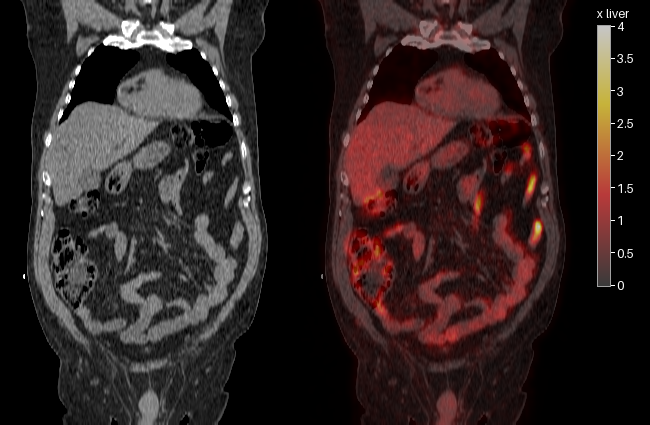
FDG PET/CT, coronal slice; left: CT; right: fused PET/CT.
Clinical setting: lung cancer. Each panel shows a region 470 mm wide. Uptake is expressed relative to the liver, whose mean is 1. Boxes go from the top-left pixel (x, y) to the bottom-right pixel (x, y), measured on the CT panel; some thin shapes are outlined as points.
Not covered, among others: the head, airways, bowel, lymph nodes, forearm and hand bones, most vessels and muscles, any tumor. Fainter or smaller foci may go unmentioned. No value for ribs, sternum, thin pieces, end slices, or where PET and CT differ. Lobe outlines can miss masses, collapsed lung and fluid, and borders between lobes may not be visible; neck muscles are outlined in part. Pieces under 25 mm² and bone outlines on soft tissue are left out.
The plane lies in the front part of the trunk.
[{"structure": "gallbladder", "location": "(80, 169) to (100, 190)", "uptake": "about 0.5 x liver"}, {"structure": "liver", "location": "(47, 100) to (158, 205)", "uptake": "here 1.0 times the whole liver's mean"}, {"structure": "lower lobe of the right lung", "location": "(62, 103) to (73, 118)"}, {"structure": "middle lobe of the right lung", "location": "(71, 81) to (117, 105)", "uptake": "about 0.2 x liver"}, {"structure": "upper lobe of the left lung", "location": "outline (186, 50) (196, 50) (200, 58) (207, 62) (213, 72) (213, 77) (220, 87) (230, 118) (229, 115) (225, 115) (225, 112) (218, 105) (212, 105) (211, 102) (208, 102) (204, 91) (201, 90) (200, 86) (197, 86) (187, 71) (182, 71) (181, 68) (176, 68) (175, 65) (171, 65) (170, 61) (167, 61) (167, 56) (177, 56) (178, 53) (185, 53)", "uptake": "about 0.2 x liver"}, {"structure": "upper lobe of the right lung", "location": "(77, 47) to (137, 80)", "uptake": "about 0.2 x liver"}, {"structure": "stomach with its contents", "location": "(134, 141) to (170, 171) and (107, 162) to (131, 193)", "uptake": "about 0.7 x liver"}, {"structure": "heart muscle", "location": "(158, 81) to (201, 118)", "uptake": "about 0.5 x liver"}, {"structure": "right atrium", "location": "(116, 78) to (133, 108)", "uptake": "about 0.6 x liver"}, {"structure": "left ventricle", "location": "(167, 87) to (194, 115)", "uptake": "about 0.6 x liver"}, {"structure": "right ventricle", "location": "(132, 69) to (169, 121)", "uptake": "about 0.7 x liver"}, {"structure": "left clavicle", "location": "(162, 22) to (173, 33)"}, {"structure": "right clavicle", "location": "(121, 22) to (138, 36)", "uptake": "about 0.3 x liver"}, {"structure": "sternum", "location": "(128, 28) to (170, 49)"}, {"structure": "right ribs", "location": "(104, 37) to (115, 46) and (88, 47) to (93, 55) and (75, 66) to (79, 74) and (69, 81) to (74, 86) and (66, 94) to (69, 102) and (58, 109) to (62, 121) and (46, 134) to (50, 146) and (43, 172) to (49, 183)"}, {"structure": "left ribs", "location": "(185, 37) to (191, 49) and (201, 53) to (205, 58) and (213, 66) to (217, 74) and (219, 81) to (224, 90) and (226, 97) to (230, 105) and (233, 116) to (237, 124) and (241, 144) to (245, 155)"}]
There is also increased uptake at (236, 222) to (243, 236), (230, 175) to (236, 193) and (178, 197) to (182, 208) (brightest of these: peak above the display maximum of 4 x liver), outside the named organs.